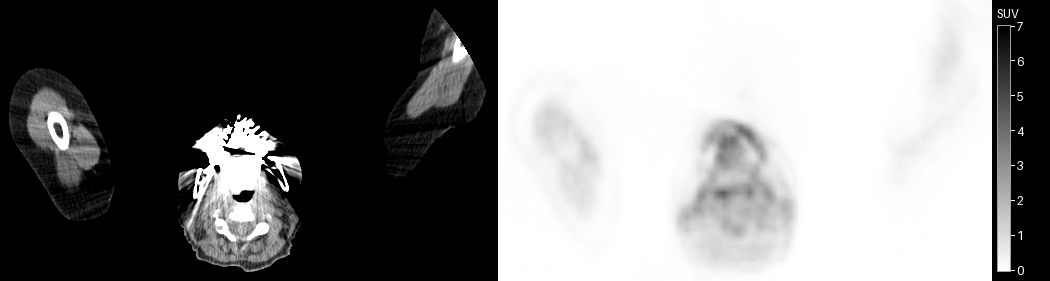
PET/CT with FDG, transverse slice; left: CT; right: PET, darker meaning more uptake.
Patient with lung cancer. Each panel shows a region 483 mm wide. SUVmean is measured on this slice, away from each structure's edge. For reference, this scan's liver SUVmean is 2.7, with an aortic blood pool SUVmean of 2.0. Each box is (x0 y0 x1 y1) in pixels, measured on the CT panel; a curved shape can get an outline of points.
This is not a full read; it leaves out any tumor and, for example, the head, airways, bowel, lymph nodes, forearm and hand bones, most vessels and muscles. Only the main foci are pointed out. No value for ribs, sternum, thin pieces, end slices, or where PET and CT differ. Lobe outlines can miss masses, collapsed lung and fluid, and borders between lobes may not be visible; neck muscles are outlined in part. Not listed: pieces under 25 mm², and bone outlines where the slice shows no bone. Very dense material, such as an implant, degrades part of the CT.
Level of the upper cervical spine.
The left humerus is at (452 38 468 64). The right humerus is at (48 112 68 150), SUVmean about 0.9. The cervical vertebrae (parts of two levels) are at (234 203 251 221) and (215 220 225 231) and (258 223 267 231) and (248 226 265 239) and (220 228 236 241).
Focal uptake at the level of the upper neck, right of the midline, in front of the spine, at (219 191 230 197): peak SUV 4.4 in this picture. Focal uptake at the level of the upper neck, over 4 cm in front of the spine, near the midline, at (241 127 252 138): peak SUV 4.1 in this picture. Focal uptake at the level of the upper neck, over 4 cm in front of the spine, at (224 138 236 148): peak SUV 3.9 in this picture.